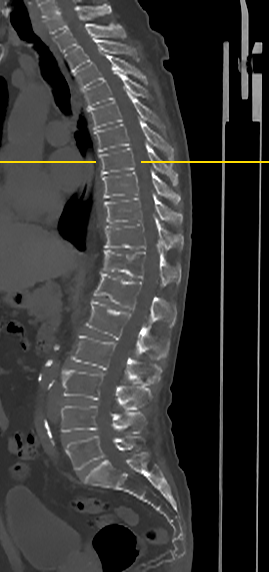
The yellow line on this side view shows where the following axial slice lies.
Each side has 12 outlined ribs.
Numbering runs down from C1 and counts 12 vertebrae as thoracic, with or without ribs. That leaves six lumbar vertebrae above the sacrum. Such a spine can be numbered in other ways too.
The line runs through the body of T8.
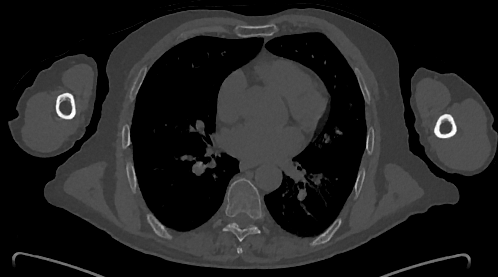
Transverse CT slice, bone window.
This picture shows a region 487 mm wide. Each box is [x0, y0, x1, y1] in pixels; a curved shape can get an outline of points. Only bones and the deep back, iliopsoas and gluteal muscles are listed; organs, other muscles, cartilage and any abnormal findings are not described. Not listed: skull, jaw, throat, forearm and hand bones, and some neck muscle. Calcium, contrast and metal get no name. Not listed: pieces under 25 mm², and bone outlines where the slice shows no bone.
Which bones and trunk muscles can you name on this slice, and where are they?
T8: [225, 179, 261, 218] and [224, 224, 260, 243]. Left rib 5 at [355, 68, 370, 103]. Left rib 6: [366, 127, 373, 153]. The left rib 7 is at [355, 168, 363, 198]. Left rib 8 at [310, 219, 340, 244]. Right rib 5: [129, 68, 145, 100]. Right rib 6: [123, 125, 129, 147]. Right rib 7 at [126, 164, 136, 192]. Right rib 8 at [147, 215, 172, 238]. Sternum: [236, 24, 275, 36]. Left humerus at [434, 113, 458, 139]. Right humerus: [55, 92, 75, 119]. Left paraspinal muscles at [246, 236, 291, 255]. The right paraspinal muscles are at [192, 235, 234, 254].